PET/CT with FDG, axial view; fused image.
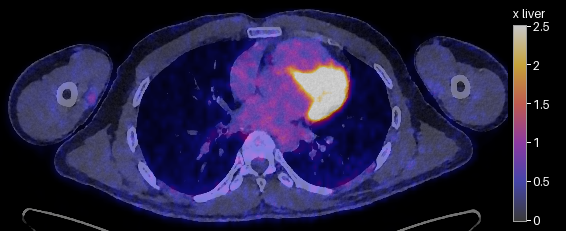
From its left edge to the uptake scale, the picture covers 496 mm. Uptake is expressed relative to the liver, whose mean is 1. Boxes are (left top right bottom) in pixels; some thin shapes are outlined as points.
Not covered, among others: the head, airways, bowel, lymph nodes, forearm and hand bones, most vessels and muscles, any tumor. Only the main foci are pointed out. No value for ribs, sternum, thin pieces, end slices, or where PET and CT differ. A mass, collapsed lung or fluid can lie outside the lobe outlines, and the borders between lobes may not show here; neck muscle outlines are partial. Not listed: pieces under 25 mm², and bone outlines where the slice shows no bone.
The slice passes through the chest.
| Structure | Location | Uptake |
|---|---|---|
| left lower lobe | (283 127 382 188) | mean uptake 0.4 times the liver's |
| right lower lobe | (137 106 245 194) | mean uptake 0.3 times the liver's |
| right middle lobe | (140 43 239 119) | mean uptake 0.2 times the liver's |
| left upper lobe | (315 54 391 145) | mean uptake 0.2 times the liver's |
| right upper lobe | (225 41 250 50) | - |
| myocardium | outline 325,59 338,62 346,70 349,92 346,100 329,114 310,117 307,108 330,101 336,95 339,79 332,70 324,70 309,78 297,77 293,70 | mean uptake 2.5 times the liver's |
| left atrium | (240 93 306 127) | mean uptake 0.8 times the liver's |
| right atrium | (230 55 258 98) | mean uptake 0.8 times the liver's |
| left ventricle | (285 71 338 107) | over 2.5 x liver, where the scale ends |
| right ventricle | (271 39 329 69) | mean uptake 0.8 times the liver's |
| aorta | (260 74 280 95) and (277 132 299 151) | mean uptake 0.8 times the liver's |
| left deep back muscles | (265 181 306 204) | mean uptake 0.3 times the liver's |
| right deep back muscles | (224 181 258 206) | mean uptake 0.3 times the liver's |
| left humerus | (450 74 471 99) | mean uptake 0.1 times the liver's |
| right humerus | (56 81 76 106) | mean uptake 0.2 times the liver's |
| sternum | (247 26 281 37) | - |
| vertebrae (parts of two levels) | outline 257,130 267,133 273,141 274,165 287,173 291,186 284,185 274,172 263,175 269,161 265,157 254,157 250,168 257,175 246,175 236,188 231,189 235,173 245,165 241,147 and (257 180 265 191) | - |
| right ribs | (133 78 149 106) and (127 127 136 150) and outline 238,153 242,157 242,165 234,173 224,194 204,201 193,200 194,196 209,192 222,181 232,168 and (139 162 158 187) | - |
| left ribs | (374 64 392 87) and (391 107 400 127) and (376 142 390 169) and outline 278,152 301,179 317,187 329,188 332,192 320,194 298,186 276,161 | - |